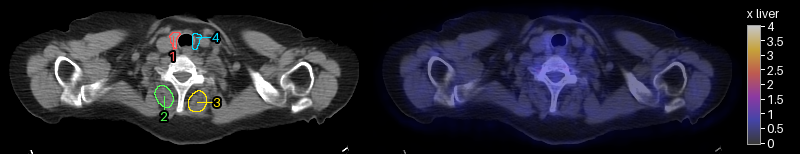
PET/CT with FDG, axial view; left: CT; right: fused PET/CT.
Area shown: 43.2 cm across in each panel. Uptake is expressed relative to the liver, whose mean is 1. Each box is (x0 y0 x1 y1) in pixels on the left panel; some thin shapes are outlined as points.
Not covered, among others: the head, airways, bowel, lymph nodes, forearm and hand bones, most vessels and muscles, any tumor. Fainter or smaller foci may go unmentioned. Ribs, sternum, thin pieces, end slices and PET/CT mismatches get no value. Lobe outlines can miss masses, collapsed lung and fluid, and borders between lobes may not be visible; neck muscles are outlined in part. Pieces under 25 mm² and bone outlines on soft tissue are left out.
The slice passes through the thoracic inlet.
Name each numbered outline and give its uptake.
1: right lobe of the thyroid
2: right paraspinal muscles, about 0.4 x liver
3: left paraspinal muscles, about 0.4 x liver
4: left lobe of the thyroid
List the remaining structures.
Left clavicle: (254 74 279 101)
Right clavicle: (81 83 100 100)
Left humerus: (281 62 313 96); about 0.1 x liver
Right humerus: (55 56 80 91); about 0.2 x liver
Left scapula: (293 96 309 110)
Right scapula: (62 89 81 104)
Vertebra: outline 179,57 188,59 195,67 205,71 197,74 203,80 191,84 186,90 180,111 177,110 179,95 175,86 169,80 162,79 155,68 168,66